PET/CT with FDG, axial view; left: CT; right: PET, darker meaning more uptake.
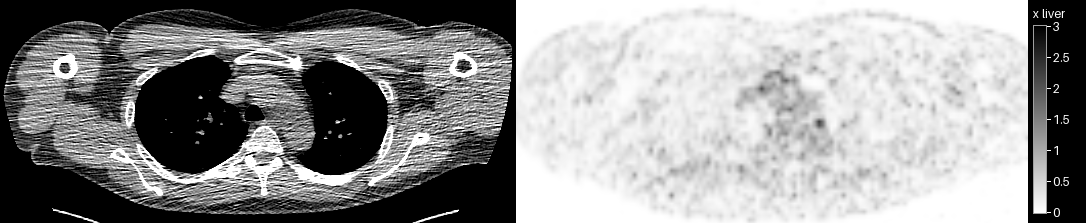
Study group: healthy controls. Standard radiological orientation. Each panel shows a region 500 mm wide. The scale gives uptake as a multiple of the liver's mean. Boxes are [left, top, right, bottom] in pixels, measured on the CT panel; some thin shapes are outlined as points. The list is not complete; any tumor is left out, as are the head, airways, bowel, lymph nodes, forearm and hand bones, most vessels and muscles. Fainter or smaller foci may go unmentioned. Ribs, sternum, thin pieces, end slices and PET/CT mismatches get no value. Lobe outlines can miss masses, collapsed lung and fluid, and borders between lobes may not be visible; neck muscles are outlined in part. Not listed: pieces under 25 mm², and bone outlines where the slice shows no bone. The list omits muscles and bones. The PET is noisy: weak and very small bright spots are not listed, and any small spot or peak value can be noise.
Thoracic level.
Outlined structures:
- Left lower lobe: [299, 157, 352, 174]
- Left upper lobe: [299, 63, 386, 168]; mean uptake 0.3 times the liver's
- Right upper lobe: [135, 58, 248, 173]; mean uptake 0.3 times the liver's
- Aorta: [252, 75, 314, 148]; mean uptake 0.8 times the liver's